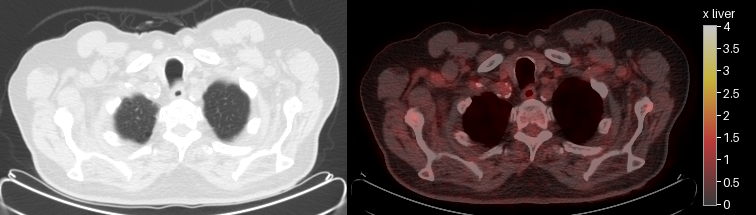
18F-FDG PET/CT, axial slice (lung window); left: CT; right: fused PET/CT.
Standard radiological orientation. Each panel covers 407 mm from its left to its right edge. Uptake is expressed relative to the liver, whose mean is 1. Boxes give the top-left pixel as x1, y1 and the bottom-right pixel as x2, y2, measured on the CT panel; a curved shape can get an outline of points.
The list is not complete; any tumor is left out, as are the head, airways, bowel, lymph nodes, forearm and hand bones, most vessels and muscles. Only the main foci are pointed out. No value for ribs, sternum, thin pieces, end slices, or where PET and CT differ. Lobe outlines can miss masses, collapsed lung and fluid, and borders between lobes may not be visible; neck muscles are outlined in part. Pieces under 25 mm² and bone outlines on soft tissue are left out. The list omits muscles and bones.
The slice passes through the thoracic inlet.
Upper lobe of the left lung x1=203 y1=80 x2=249 y2=142: about 0.2 x liver. Upper lobe of the right lung, x1=113 y1=94 x2=158 y2=144, about 0.3 x liver. Left lobe of the thyroid at x1=171 y1=52 x2=194 y2=73. The right lobe of the thyroid is at x1=153 y1=53 x2=170 y2=80.